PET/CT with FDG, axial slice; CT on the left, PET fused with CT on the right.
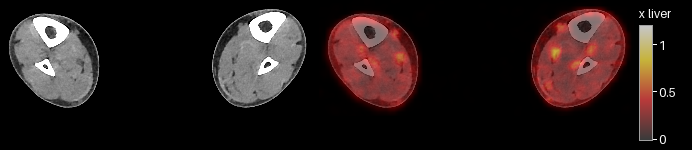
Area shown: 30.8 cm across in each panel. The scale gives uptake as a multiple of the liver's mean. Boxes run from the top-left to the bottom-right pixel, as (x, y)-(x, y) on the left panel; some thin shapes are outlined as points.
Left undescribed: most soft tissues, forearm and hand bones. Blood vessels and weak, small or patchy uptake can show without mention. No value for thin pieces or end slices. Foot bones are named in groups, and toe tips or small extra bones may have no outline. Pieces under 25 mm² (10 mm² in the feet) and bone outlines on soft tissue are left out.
Lower legs.
Outlined structures:
Left fibula: (258, 57)-(277, 74)
Right fibula: (35, 60)-(54, 76)
Left tibia: (250, 11)-(285, 43); about 0.1 x liver
Right tibia: (34, 17)-(68, 48); about 0.1 x liver